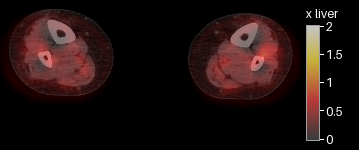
18F-FDG PET/CT, axial slice; fused image.
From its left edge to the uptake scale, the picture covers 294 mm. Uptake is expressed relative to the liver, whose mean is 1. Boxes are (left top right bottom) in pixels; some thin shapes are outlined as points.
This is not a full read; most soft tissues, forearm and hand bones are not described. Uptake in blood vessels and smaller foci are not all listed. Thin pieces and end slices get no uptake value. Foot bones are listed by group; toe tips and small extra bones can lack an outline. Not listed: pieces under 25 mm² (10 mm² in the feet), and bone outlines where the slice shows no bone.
The slice passes through the lower legs.
[{"structure": "left fibula", "location": "(251 55 263 70)"}, {"structure": "right fibula", "location": "(38 51 51 67)"}, {"structure": "left tibia", "location": "(231 22 257 47)", "uptake": "mean uptake 0.2 times the liver's"}, {"structure": "right tibia", "location": "(47 19 74 44)", "uptake": "mean uptake 0.2 times the liver's"}]